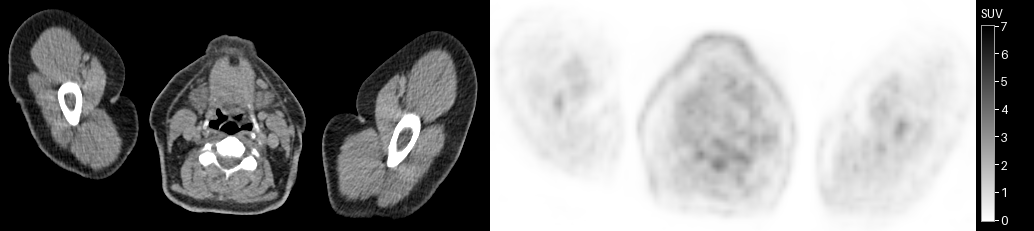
PET/CT with FDG, axial slice; CT on the left, PET in inverted gray scale on the right.
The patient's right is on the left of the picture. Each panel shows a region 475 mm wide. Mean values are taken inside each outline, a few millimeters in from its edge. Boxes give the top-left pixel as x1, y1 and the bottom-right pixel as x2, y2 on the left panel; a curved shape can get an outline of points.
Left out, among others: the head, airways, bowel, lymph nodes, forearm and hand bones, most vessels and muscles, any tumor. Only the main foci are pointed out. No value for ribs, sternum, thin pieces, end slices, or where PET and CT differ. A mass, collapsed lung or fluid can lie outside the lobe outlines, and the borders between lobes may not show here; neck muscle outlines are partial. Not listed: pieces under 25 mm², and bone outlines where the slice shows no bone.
The slice passes through the middle of the neck.
| Structure | Location | Uptake |
|---|---|---|
| left humerus | x1=388 y1=113 x2=420 y2=167 | mean SUV 1.5 |
| right humerus | x1=58 y1=81 x2=81 y2=125 | mean SUV 1.3 |
| cervical vertebrae (parts of two levels) | x1=217 y1=137 x2=244 y2=155 and x1=200 y1=151 x2=214 y2=164 and x1=225 y1=156 x2=256 y2=175 | mean SUV 2.5 |